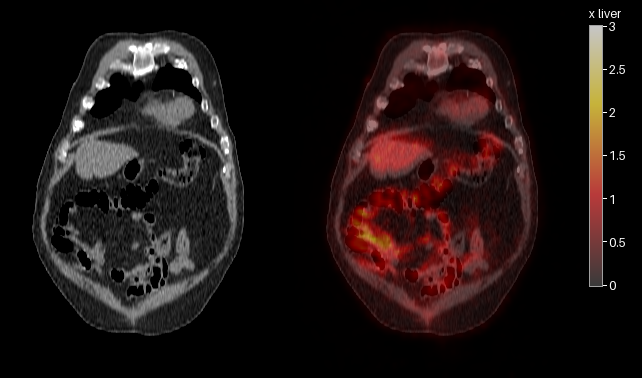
FDG PET/CT, coronal view; CT on the left, PET fused with CT on the right.
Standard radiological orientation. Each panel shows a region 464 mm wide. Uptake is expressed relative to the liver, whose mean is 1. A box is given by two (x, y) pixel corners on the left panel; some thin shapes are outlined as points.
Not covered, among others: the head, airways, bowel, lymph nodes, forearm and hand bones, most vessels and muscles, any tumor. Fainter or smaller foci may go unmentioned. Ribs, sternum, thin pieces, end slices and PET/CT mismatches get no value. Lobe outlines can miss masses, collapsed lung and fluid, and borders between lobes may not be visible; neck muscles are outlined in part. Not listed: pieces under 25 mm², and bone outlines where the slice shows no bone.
The plane lies in the front part of the trunk.
On this slice:
Liver: (74, 137)-(137, 180); here 0.9 times the whole liver's mean
Right middle lobe: (91, 81)-(142, 118)
Left upper lobe: (153, 66)-(200, 99); mean uptake 0.2 times the liver's
Right upper lobe: (111, 75)-(124, 86)
Stomach: (122, 156)-(145, 180); mean uptake 0.3 times the liver's
Myocardium: (175, 100)-(193, 118)
Right ventricle: (147, 97)-(178, 124)
Sternum: (133, 44)-(153, 77)
Right rib: (83, 100)-(88, 108)
Left ribs: (183, 62)-(186, 68) and (193, 78)-(197, 86) and (201, 100)-(207, 108) and (212, 119)-(217, 127)